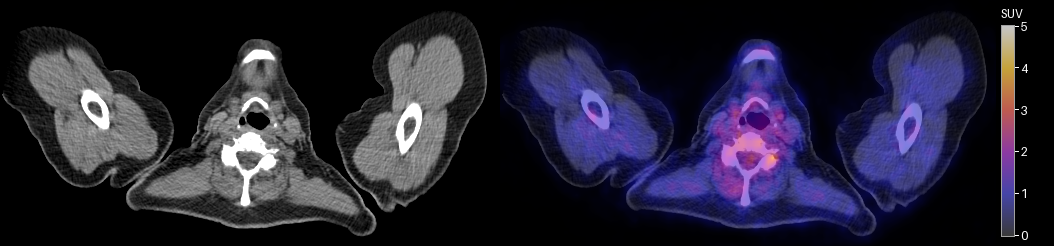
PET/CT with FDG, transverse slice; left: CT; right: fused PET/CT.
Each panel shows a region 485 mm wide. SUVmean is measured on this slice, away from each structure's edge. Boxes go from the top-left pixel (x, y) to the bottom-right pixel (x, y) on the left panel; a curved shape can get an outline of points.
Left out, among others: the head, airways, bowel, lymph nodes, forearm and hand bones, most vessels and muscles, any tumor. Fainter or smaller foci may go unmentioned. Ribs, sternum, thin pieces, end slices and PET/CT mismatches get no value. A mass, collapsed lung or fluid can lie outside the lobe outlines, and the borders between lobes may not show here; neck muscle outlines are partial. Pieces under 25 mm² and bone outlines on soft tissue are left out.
Level of the lower cervical spine.
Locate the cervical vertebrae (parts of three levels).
At (241, 133) to (257, 138) and (222, 136) to (277, 154) and (221, 151) to (236, 161) and outline (268, 154) (273, 156) (274, 164) (267, 169) (260, 166) (251, 174) (247, 181) (248, 203) (241, 203) (244, 187) (244, 176) (241, 170) (253, 170).
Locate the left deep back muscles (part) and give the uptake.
At (252, 178) to (279, 200); SUVmean 1.2.
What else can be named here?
Left humerus: (396, 102) to (421, 154); SUVmean 1.1
Right humerus: (81, 89) to (109, 129); SUVmean 1.2
Right deep back muscles (part): (212, 168) to (239, 195); SUVmean 1.8